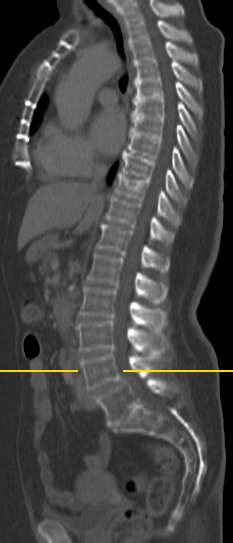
Sagittal CT along the spine; the yellow line, broken over the vertebra, marks the level of the next picture.
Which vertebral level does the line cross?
The line crosses the L4 vertebral body.
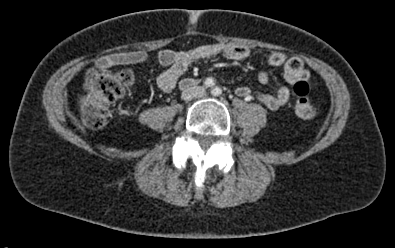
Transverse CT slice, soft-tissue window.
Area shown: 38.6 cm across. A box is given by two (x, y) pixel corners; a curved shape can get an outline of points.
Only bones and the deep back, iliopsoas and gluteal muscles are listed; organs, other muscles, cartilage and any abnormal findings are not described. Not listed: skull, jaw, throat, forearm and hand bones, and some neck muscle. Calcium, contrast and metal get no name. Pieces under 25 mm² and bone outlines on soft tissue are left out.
Anatomy:
- L4 vertebra: (186, 100)-(229, 134) and (178, 143)-(228, 185)
- Part of L5: (173, 141)-(188, 167) and (223, 146)-(232, 168)
- Left deep back muscles: (209, 157)-(268, 207)
- Right deep back muscles: (135, 154)-(192, 204)
- Left psoas: (233, 100)-(265, 137)
- Right psoas: (141, 104)-(177, 130)